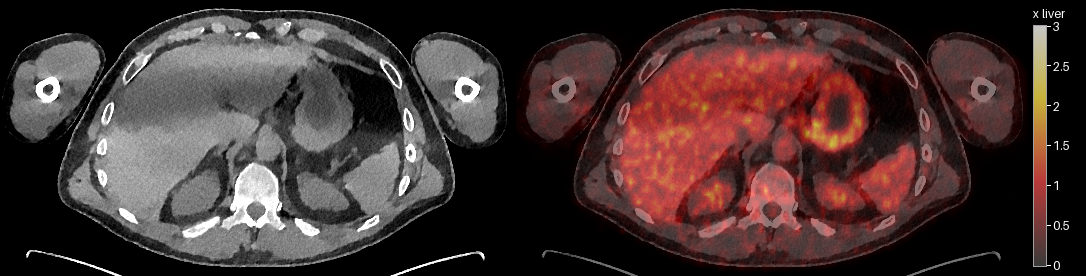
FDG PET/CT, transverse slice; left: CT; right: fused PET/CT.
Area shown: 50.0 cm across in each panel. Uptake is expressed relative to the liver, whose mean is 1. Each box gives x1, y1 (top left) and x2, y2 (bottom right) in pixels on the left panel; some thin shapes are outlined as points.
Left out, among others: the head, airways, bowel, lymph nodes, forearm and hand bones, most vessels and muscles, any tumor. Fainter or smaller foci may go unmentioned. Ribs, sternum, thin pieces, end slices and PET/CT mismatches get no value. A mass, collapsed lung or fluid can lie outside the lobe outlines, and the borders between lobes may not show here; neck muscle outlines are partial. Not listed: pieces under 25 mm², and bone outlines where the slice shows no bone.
Abdominal level.
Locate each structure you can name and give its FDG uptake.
Structures:
Left adrenal: x1=295 y1=155 x2=300 y2=163
Right adrenal: x1=213 y1=143 x2=226 y2=154
Left kidney: x1=296 y1=174 x2=349 y2=209; about 0.9 x liver
Right kidney: x1=170 y1=172 x2=220 y2=216
Liver: x1=106 y1=43 x2=311 y2=219; here 1.0 times the whole liver's mean
Spleen: x1=347 y1=141 x2=400 y2=211; about 0.9 x liver
Stomach with its contents: x1=295 y1=58 x2=352 y2=150; about 0.9 x liver; in or next to it: up to 2.2 x liver
Aorta: x1=255 y1=134 x2=278 y2=159; about 0.8 x liver
IVC: x1=216 y1=132 x2=235 y2=143
Left paraspinal muscles: x1=258 y1=227 x2=327 y2=255; about 0.3 x liver
Right paraspinal muscles: x1=189 y1=226 x2=250 y2=254; about 0.3 x liver
Left humerus: x1=456 y1=77 x2=479 y2=102; about 0.2 x liver
Right humerus: x1=35 y1=75 x2=59 y2=102; about 0.2 x liver
Vertebra: x1=226 y1=164 x2=281 y2=231; about 0.7 x liver
Right ribs: x1=123 y1=58 x2=139 y2=83 and x1=101 y1=102 x2=113 y2=123 and x1=98 y1=139 x2=106 y2=154 and x1=98 y1=170 x2=106 y2=186 and x1=230 y1=203 x2=234 y2=210 and x1=120 y1=209 x2=137 y2=223 and x1=183 y1=216 x2=219 y2=236
Left ribs: x1=380 y1=59 x2=400 y2=88 and x1=403 y1=109 x2=413 y2=131 and x1=406 y1=144 x2=414 y2=161 and x1=398 y1=176 x2=408 y2=195 and x1=357 y1=216 x2=377 y2=231 and x1=294 y1=218 x2=319 y2=235